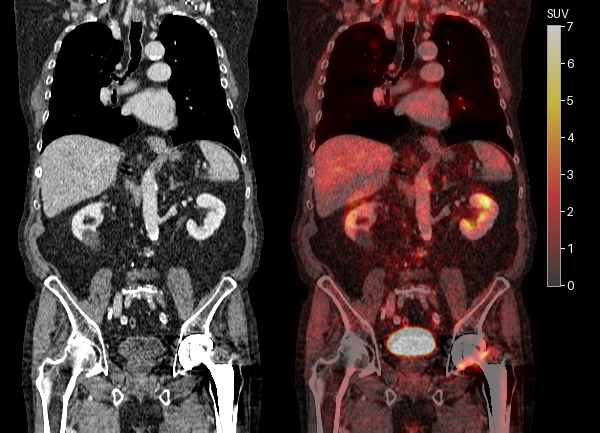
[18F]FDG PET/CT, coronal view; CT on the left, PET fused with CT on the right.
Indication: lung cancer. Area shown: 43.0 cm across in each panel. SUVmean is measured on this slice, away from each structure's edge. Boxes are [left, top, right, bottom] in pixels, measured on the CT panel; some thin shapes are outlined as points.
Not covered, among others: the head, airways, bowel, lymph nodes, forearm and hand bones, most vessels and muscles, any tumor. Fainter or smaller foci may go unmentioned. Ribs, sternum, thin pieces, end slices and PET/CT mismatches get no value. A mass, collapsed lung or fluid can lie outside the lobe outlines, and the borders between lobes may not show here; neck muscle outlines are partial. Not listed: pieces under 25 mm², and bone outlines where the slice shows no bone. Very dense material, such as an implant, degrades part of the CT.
The plane lies in the middle of the trunk.
| Structure | Location | Uptake |
|---|---|---|
| left adrenal gland | [169, 174, 179, 188] | - |
| right adrenal gland | [112, 180, 114, 185] | - |
| urinary bladder | [118, 337, 161, 357] | peak over SUV 7, where the scale ends |
| left kidney | [186, 193, 224, 239] | SUVmean about 2.9 |
| right kidney | [71, 202, 101, 245] | SUVmean about 2.2 |
| liver | [41, 135, 119, 216] | SUVmean about 1.9 |
| left lower lobe | [170, 84, 239, 156] | SUVmean about 0.3 |
| right lower lobe | [41, 75, 135, 151] | SUVmean about 0.3 |
| left upper lobe | [157, 15, 219, 98] | SUVmean about 0.3 |
| right upper lobe | [56, 22, 122, 85] | SUVmean about 0.4 |
| spleen | [196, 141, 238, 179] | SUVmean about 1.3 |
| stomach | [169, 152, 178, 160] | - |
| right thyroid lobe | [123, 9, 130, 23] | - |
| left atrium | [127, 90, 171, 126] | SUVmean about 1.5 |
| aorta | [142, 167, 159, 239] and [145, 41, 163, 57] | SUVmean about 1.8 |
| right iliac artery | [108, 307, 111, 318] | - |
| left iliac vein | [156, 292, 165, 306] | - |
| right iliac vein | [113, 291, 121, 316] | - |
| pulmonary artery | [148, 64, 169, 80] and [117, 84, 133, 93] | SUVmean about 1.4 |
| left gluteus medius | [227, 291, 244, 344] | SUVmean about 1.0 |
| right gluteus medius | [32, 300, 53, 361] | SUVmean about 1.2 |
| left gluteus minimus | [211, 304, 223, 344] | SUVmean about 0.8 |
| right gluteus minimus | [47, 296, 69, 355] | SUVmean about 0.8 |
| left iliopsoas | [167, 268, 218, 318] | SUVmean about 1.0 |
| right iliopsoas | [68, 268, 110, 321] | SUVmean about 0.9 |
| left hip bone | outline 223,276 231,277 236,286 223,296 208,322 208,333 212,346 209,350 201,344 190,344 187,347 189,368 185,371 185,374 173,376 174,358 178,353 181,326 193,313 213,297 | SUVmean about 0.7 |
| left inferior pubic (ischiopubic) ramus and ischium | [159, 388, 169, 406] | SUVmean about 0.6 |
| right ilium and acetabulum | outline 49,276 56,276 72,301 80,307 87,317 97,324 107,366 106,374 103,372 91,374 90,372 91,367 99,361 99,356 96,353 95,357 91,351 83,346 68,344 72,324 64,304 44,284 45,279 | SUVmean about 0.8 |
| right inferior pubic (ischiopubic) ramus and ischium | [113, 388, 122, 406] | SUVmean about 0.6 |
| right clavicle | [98, 0, 105, 3] | - |
| left femur | [188, 345, 236, 432] | SUVmean about 0.6 |
| right femur | [36, 343, 95, 432] | SUVmean about 0.6 |
| vertebra | [138, 287, 144, 290] | - |
| right ribs | [84, 17, 96, 21] and [66, 26, 73, 31] and [54, 41, 60, 51] and [49, 60, 55, 68] and [46, 77, 51, 83] and [45, 92, 50, 98] and [42, 111, 48, 123] and [37, 141, 41, 151] and [35, 167, 40, 175] and [34, 201, 39, 209] | - |
| left ribs | [173, 11, 180, 14] and [196, 19, 206, 25] and [209, 30, 216, 36] and [217, 47, 222, 57] and [220, 64, 225, 72] and [221, 79, 226, 87] and [226, 99, 232, 108] and [233, 126, 238, 138] and [240, 156, 245, 162] and [246, 187, 248, 198] | - |
Increased uptake in or close to the urinary bladder lies at [113, 328, 161, 355]; peak over SUV 7, where the scale ends. On PET there is increased uptake at [192, 221, 200, 228], [204, 195, 216, 209] and [206, 214, 210, 218], in or next to the left kidney (highest among them: peak SUV 6.5 in this picture).
Focal uptake in the lower neck, near the midline, at [141, 0, 145, 3]: peak SUV 3.2 in this picture.
There is increased uptake at [209, 352, 212, 357] (peak SUV 4.4 in this picture).